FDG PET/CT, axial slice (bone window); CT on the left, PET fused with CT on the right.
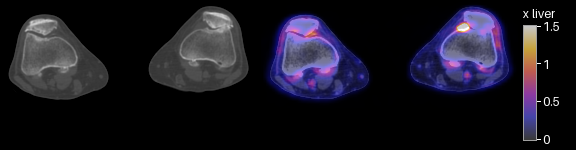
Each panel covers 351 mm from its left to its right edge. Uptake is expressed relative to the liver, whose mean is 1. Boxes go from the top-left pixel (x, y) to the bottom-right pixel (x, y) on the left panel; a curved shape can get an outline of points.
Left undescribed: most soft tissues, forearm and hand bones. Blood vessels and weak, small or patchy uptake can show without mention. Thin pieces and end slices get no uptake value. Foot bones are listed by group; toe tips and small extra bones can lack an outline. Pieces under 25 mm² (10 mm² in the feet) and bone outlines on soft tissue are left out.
Level of the knees.
Outlined structures:
Left femur: (179, 26) to (235, 69); mean uptake 0.1 times the liver's away from the focus
Right femur: (21, 32) to (77, 77); mean uptake 0.1 times the liver's
Left patella: (203, 11) to (232, 28); mean uptake 0.2 times the liver's
Right patella: (25, 18) to (57, 35); mean uptake 0.3 times the liver's
There is a focus of increased uptake at the edge of the left femur (peak above 1.5 times the liver's mean, the top of the scale), at (195, 22) to (208, 32). Blood vessels and other physiologic uptake can look like this, as can disease.